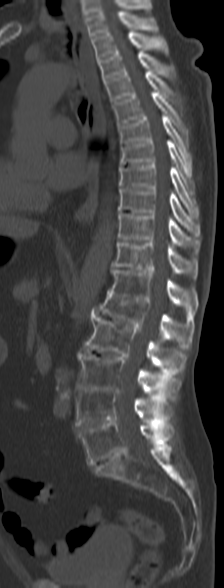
Sagittal CT following the curve of the spine, bone window.
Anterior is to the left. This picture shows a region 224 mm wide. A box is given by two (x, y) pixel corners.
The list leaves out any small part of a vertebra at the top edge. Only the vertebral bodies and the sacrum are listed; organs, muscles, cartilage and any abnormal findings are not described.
The vertebral bodies shown are:
- C7: (81, 0)-(100, 12) (only partly shown)
- T1: (86, 15)-(106, 34)
- T2: (93, 36)-(114, 56)
- T3: (100, 56)-(123, 77)
- T4: (107, 76)-(133, 98)
- T5: (113, 98)-(141, 122)
- T6: (119, 121)-(150, 143)
- T7: (122, 144)-(153, 161)
- T8: (120, 167)-(156, 188)
- T9: (120, 190)-(155, 212)
- T10: (119, 216)-(154, 239)
- T11: (115, 243)-(151, 266)
- T12: (112, 270)-(151, 296)
- L1: (102, 296)-(148, 323)
- L2: (88, 318)-(133, 353)
- L3: (78, 356)-(122, 389)
- L4: (75, 390)-(116, 420)
- L5: (83, 423)-(122, 464)
- Sacrum and coccyx: (95, 444)-(198, 575)